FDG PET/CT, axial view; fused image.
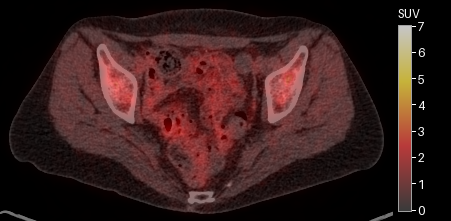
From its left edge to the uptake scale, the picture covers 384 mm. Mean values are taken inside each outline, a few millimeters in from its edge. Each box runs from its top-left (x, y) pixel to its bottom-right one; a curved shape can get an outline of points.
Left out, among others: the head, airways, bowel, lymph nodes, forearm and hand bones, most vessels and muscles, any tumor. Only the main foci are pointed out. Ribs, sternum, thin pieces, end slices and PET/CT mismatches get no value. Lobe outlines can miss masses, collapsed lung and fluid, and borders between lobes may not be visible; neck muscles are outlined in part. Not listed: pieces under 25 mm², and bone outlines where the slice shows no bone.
Pelvis.
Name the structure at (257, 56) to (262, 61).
Left external iliac artery.
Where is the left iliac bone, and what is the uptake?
At (265, 45) to (307, 121); mean SUV 1.8.
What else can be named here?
Left gluteus medius: (291, 50) to (348, 129); mean SUV 0.9
Left gluteus minimus: outline (316, 48) (321, 48) (322, 57) (315, 91) (301, 114) (291, 118) (289, 115) (302, 94) (309, 61); mean SUV 1.0
Right external iliac vein: (143, 61) to (147, 71)
Left iliopsoas muscle: outline (300, 32) (310, 33) (308, 41) (300, 44) (281, 66) (273, 71) (263, 71) (260, 67) (262, 59) (278, 52); mean SUV 0.8
Coccyx or lowest sacrum: (188, 192) to (213, 203)
Right gluteus maximus: outline (54, 113) (62, 113) (72, 121) (118, 136) (133, 145) (173, 185) (175, 194) (163, 194) (129, 174) (111, 158) (69, 143) (57, 129); mean SUV 0.6
Right iliopsoas muscle: outline (92, 33) (107, 36) (126, 52) (141, 58) (142, 71) (138, 75) (126, 71) (104, 44) (92, 40); mean SUV 0.9
Right gluteus minimus: (77, 47) to (110, 112); mean SUV 0.9
Right iliac bone: (97, 45) to (136, 123); mean SUV 1.9
Left external iliac vein: (251, 61) to (259, 74)
Left gluteus maximus: outline (348, 108) (347, 127) (336, 143) (285, 164) (253, 186) (239, 186) (246, 170) (272, 147) (293, 136) (313, 132); mean SUV 0.6
Right gluteus medius: (51, 53) to (93, 123); mean SUV 0.8